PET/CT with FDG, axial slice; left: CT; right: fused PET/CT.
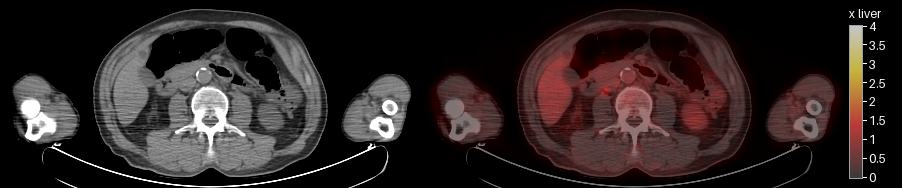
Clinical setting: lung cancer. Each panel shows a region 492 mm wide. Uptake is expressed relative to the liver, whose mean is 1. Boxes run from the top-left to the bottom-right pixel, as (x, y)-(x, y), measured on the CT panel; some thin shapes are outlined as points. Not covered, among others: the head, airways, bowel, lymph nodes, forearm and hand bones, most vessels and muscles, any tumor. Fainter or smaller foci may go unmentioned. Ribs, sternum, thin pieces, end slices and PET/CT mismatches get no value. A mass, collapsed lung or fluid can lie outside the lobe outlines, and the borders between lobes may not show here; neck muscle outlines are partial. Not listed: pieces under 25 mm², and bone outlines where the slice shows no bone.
The slice passes through the abdomen.
On this slice:
Gallbladder: (139, 66)-(154, 85); about 0.4 x liver
Left kidney: (258, 103)-(282, 128); about 0.9 x liver
Liver: (113, 47)-(148, 124); here 0.9 times the whole liver's mean
Pancreas: (172, 68)-(181, 74)
Aorta: (196, 69)-(212, 82)
IVC: (180, 77)-(195, 90)
Left paraspinal muscles: (215, 135)-(267, 168); about 0.3 x liver
Right paraspinal muscles: (149, 135)-(206, 170); about 0.3 x liver
Left psoas muscle: (231, 92)-(250, 126); about 0.2 x liver
Right psoas muscle: (168, 94)-(187, 125); about 0.3 x liver
Vertebra: outline (202, 88) (217, 89) (226, 97) (224, 119) (243, 135) (227, 128) (216, 130) (212, 134) (210, 146) (204, 130) (194, 128) (176, 133) (193, 123) (195, 114) (191, 107) (192, 100) (195, 93); about 0.7 x liver